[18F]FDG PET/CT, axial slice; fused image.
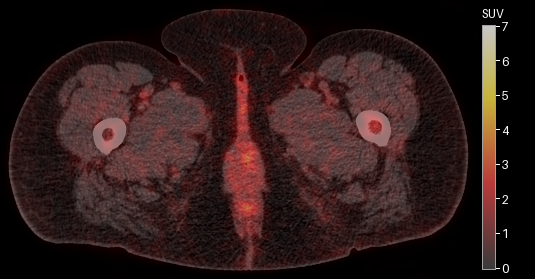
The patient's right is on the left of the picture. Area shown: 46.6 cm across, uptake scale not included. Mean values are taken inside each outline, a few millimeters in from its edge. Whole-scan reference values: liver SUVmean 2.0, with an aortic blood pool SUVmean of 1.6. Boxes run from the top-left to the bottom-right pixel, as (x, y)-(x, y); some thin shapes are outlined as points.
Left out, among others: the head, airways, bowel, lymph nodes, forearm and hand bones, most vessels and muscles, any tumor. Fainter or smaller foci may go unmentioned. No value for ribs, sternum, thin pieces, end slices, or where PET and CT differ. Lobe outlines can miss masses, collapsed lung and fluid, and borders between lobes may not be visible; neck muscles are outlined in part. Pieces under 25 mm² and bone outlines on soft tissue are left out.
Level of the upper thighs, below the pelvic bones.
[{"structure": "left gluteus maximus", "location": "(371, 167)-(401, 215)", "uptake": "SUVmean 0.5"}, {"structure": "right gluteus maximus", "location": "(80, 176)-(141, 226)", "uptake": "SUVmean 0.4"}, {"structure": "left femur", "location": "(356, 110)-(390, 145)", "uptake": "SUVmean 1.4"}, {"structure": "right femur", "location": "(93, 118)-(125, 153)", "uptake": "SUVmean 1.0"}]